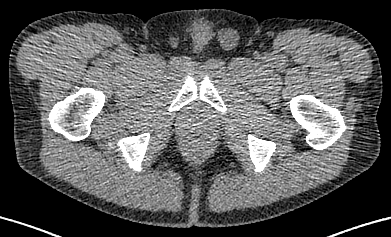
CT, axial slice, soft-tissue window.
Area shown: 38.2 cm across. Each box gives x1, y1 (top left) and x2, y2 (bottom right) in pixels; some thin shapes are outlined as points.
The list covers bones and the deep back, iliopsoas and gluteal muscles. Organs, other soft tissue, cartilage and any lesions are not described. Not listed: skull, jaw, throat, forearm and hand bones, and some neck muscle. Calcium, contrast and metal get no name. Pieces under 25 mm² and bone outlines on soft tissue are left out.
The slice passes through the pelvis.
The left ischium is at x1=248 y1=135 x2=275 y2=172. Left pubic bone at x1=200 y1=76 x2=226 y2=114. Right ischium at x1=119 y1=133 x2=150 y2=171. Right pubic bone: x1=168 y1=76 x2=196 y2=114. Left femur: x1=290 y1=94 x2=345 y2=149. Right femur at x1=49 y1=87 x2=104 y2=140. The left gluteus maximus is at x1=211 y1=148 x2=344 y2=211. Right gluteus maximus: x1=45 y1=139 x2=179 y2=209. The left iliopsoas is at x1=287 y1=70 x2=307 y2=90. Right iliopsoas at x1=88 y1=64 x2=109 y2=86.